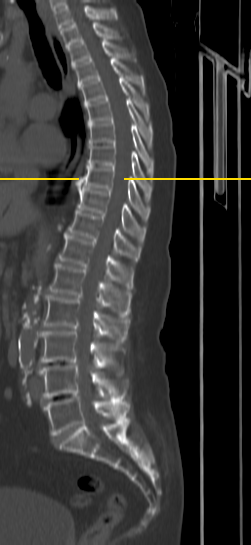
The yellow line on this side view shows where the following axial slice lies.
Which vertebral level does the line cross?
Level: T9.
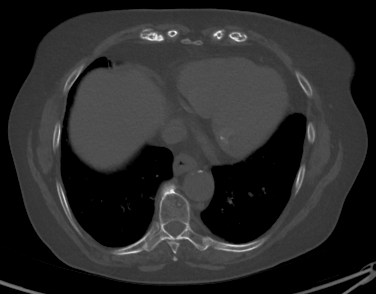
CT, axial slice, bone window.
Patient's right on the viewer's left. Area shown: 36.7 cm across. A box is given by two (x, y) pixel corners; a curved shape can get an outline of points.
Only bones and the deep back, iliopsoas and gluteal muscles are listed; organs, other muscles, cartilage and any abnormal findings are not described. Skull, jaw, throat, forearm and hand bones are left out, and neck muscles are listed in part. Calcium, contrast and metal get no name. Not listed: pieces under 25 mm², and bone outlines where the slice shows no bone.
Part of T8: (167, 241)-(179, 252). T9 vertebra: outline (171, 190) (186, 200) (189, 227) (202, 239) (204, 249) (198, 249) (186, 238) (177, 238) (185, 228) (177, 220) (163, 226) (173, 239) (162, 239) (146, 249) (160, 229) (160, 200). Left 6th rib: (297, 74)-(312, 98). The left 7th rib is at (307, 125)-(314, 143). Left 8th rib: (294, 167)-(303, 194). Left 9th rib: (203, 236)-(262, 251). Right 6th rib at (63, 67)-(81, 94). Right 7th rib: (53, 125)-(59, 153). Right 8th rib: (57, 184)-(82, 237). Right 9th rib: outline (156, 224) (155, 232) (143, 249) (126, 254) (114, 252) (139, 241). Left deep back muscles: (180, 244)-(222, 262). Right deep back muscles at (137, 244)-(169, 262).